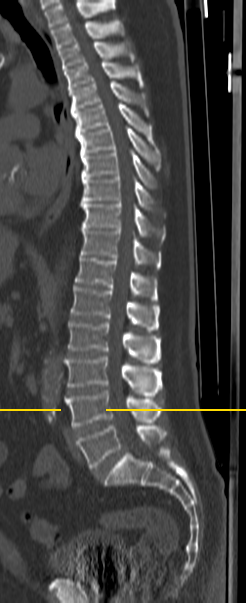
The yellow line on this side view shows where the following axial slice lies.
The slice is at L4.
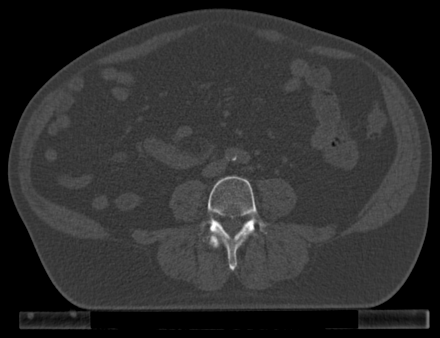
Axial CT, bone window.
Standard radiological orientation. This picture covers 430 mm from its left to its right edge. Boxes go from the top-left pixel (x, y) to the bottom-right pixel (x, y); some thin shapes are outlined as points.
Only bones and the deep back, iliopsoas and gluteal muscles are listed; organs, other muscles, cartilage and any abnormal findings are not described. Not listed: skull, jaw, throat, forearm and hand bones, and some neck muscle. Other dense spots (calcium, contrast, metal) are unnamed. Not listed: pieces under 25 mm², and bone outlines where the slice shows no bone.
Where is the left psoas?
At (259, 178) to (294, 215).
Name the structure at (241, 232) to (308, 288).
Left deep back muscles.
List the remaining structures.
Right psoas: (173, 181) to (203, 218)
Right deep back muscles: (159, 235) to (225, 288)
L4 vertebra: (209, 176) to (255, 217) and outline (212, 219) (230, 238) (234, 238) (247, 221) (254, 219) (251, 234) (235, 250) (232, 269) (226, 246) (220, 241) (215, 246) (209, 243) and (259, 222) to (265, 231)